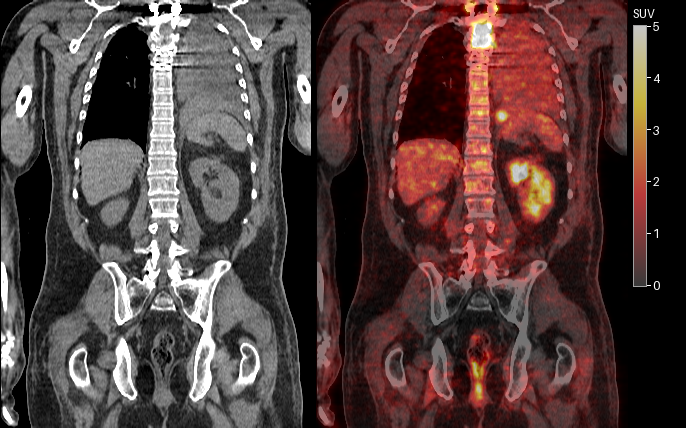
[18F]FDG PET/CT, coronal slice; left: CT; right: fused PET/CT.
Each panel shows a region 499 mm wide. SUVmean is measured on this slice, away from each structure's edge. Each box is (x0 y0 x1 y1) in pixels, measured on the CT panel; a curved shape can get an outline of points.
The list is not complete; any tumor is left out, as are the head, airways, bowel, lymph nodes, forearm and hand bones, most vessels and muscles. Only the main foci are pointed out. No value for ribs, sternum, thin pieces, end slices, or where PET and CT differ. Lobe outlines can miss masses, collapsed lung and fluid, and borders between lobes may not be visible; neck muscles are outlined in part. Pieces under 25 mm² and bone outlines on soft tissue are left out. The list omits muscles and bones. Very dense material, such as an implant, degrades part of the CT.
The plane lies in the back part of the trunk.
Left kidney (188 158 238 222): mean SUV 3.2, above the liver. Right kidney at (100 197 128 224). Liver (80 139 142 204): mean SUV 1.9. Lower lobe of the right lung (82 66 148 144): mean SUV 0.4, well below the liver. Upper lobe of the right lung (100 24 148 68): mean SUV 0.6, well below the liver. Spleen, (185 111 246 151), mean SUV 1.6, below the liver. Aorta, (176 62 189 100), mean SUV 1.6, below the liver.
Increased uptake in or close to the left kidney lies at (195 163 210 181), (214 205 222 213) and (216 171 232 196); brightest of these: peak above the display maximum of SUV 5.
There is a focus of increased uptake at the edge of the spine (peak above the display maximum of SUV 5), at (154 17 180 48). There is a focus of increased uptake in the chest, left of the midline (peak above the display maximum of SUV 5), at (179 111 189 119). Focal uptake in the lower neck, left of the midline, at (177 2 182 10): SUV up to 4.1 here. There is a focus of increased uptake in the lower neck, right of the midline (SUV up to 3.2 here), at (147 0 159 12). A focus of increased uptake lies in the lower neck, near the midline, at (168 11 170 14); SUV up to 2.7 here.
There is increased uptake outside the named organs at (160 385 164 391) and (157 362 159 373) (brightest of these: SUV up to 4.8 here).